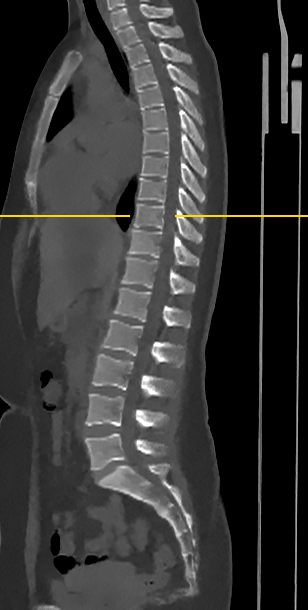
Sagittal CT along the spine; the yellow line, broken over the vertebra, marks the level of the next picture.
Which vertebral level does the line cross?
The line runs through the body of T10.
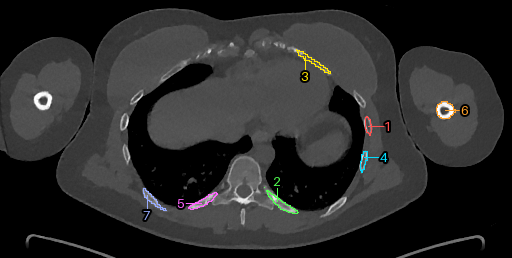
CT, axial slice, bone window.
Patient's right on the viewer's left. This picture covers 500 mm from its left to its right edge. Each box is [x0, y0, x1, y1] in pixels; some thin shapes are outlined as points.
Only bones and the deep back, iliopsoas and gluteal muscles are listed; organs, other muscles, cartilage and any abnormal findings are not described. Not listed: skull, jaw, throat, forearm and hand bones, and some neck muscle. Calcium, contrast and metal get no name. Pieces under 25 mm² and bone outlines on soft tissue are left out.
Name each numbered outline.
1: left 7th rib
2: left 10th rib
3: left 5th rib
4: left 8th rib
5: right 10th rib
6: left humerus
7: right 9th rib
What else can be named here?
Part of T9: [239, 212, 244, 224]
T10 vertebra: [213, 156, 274, 209]
Left 6th rib: [354, 91, 365, 107]
Left 9th rib: [320, 198, 345, 217]
Right 5th rib: [160, 61, 185, 83]
Right 6th rib: [131, 90, 142, 104]
Right 7th rib: [120, 113, 128, 130]
Right 8th rib: [123, 145, 130, 164]
Right humerus: [32, 90, 51, 109]
Left deep back muscles: [248, 207, 300, 230]
Right deep back muscles: [192, 204, 239, 227]